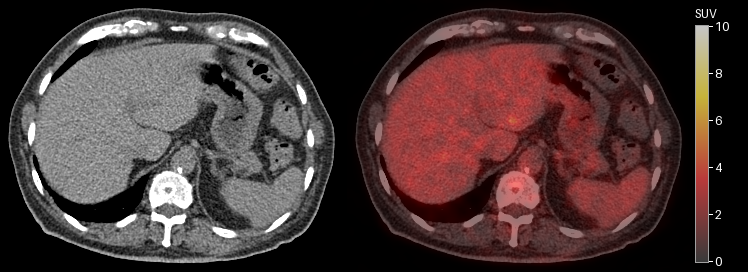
18F-FDG PET/CT, transverse slice; left: CT; right: fused PET/CT.
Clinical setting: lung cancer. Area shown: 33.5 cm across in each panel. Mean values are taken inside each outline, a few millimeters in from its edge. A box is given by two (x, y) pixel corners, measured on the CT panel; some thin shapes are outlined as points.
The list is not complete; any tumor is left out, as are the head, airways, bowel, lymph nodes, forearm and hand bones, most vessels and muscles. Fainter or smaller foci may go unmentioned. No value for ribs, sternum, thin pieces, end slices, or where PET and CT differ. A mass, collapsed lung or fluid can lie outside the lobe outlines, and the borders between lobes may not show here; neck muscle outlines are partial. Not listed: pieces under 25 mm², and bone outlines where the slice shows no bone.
Lower chest and upper abdomen.
[{"structure": "left adrenal gland", "location": "(209, 156)-(222, 175)"}, {"structure": "liver", "location": "(35, 42)-(214, 203)", "uptake": "SUVmean 2.6"}, {"structure": "right lower lobe", "location": "outline (144, 176) (146, 182) (139, 202) (131, 212) (114, 222) (76, 219) (53, 197) (60, 196) (79, 206) (95, 206) (128, 192)", "uptake": "SUVmean 0.8, well below the liver"}, {"structure": "right middle lobe", "location": "outline (92, 41) (95, 41) (95, 45) (86, 54) (76, 58) (71, 65) (55, 74) (76, 50) (85, 46) (87, 42)"}, {"structure": "pancreas", "location": "(236, 152)-(262, 172)", "uptake": "SUVmean 1.8, below the liver"}, {"structure": "spleen", "location": "(223, 167)-(302, 226)", "uptake": "SUVmean 2.3, similar to the liver"}, {"structure": "stomach", "location": "(196, 61)-(262, 154)", "uptake": "SUVmean 1.7, below the liver"}, {"structure": "aorta", "location": "(170, 147)-(195, 172)", "uptake": "SUVmean 2.1, below the liver"}, {"structure": "inferior vena cava", "location": "(133, 141)-(149, 157)"}, {"structure": "left deep back muscles", "location": "(173, 223)-(229, 251)", "uptake": "SUVmean 0.9"}, {"structure": "right deep back muscles", "location": "(107, 221)-(162, 243)", "uptake": "SUVmean 1.0"}, {"structure": "vertebra", "location": "(149, 171)-(191, 208) and outline (152, 213) (165, 216) (169, 220) (173, 216) (185, 216) (182, 223) (175, 223) (169, 229) (169, 245) (163, 245) (166, 226) (159, 220) (153, 220)", "uptake": "SUVmean 2.5"}, {"structure": "right ribs", "location": "(81, 33)-(91, 41) and (39, 73)-(51, 92) and (29, 123)-(34, 143) and (32, 169)-(42, 192) and (64, 213)-(85, 229) and (116, 215)-(136, 226)"}, {"structure": "left ribs", "location": "(297, 84)-(305, 102) and (307, 129)-(312, 145) and (306, 167)-(312, 188) and (266, 212)-(289, 231) and (213, 228)-(235, 237)"}]